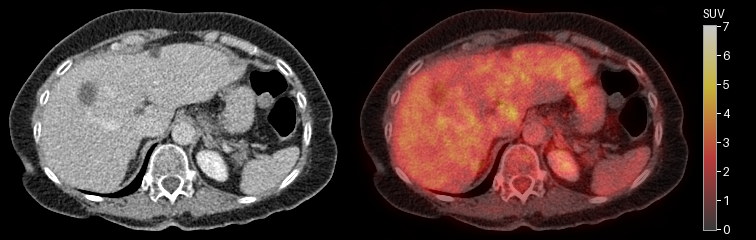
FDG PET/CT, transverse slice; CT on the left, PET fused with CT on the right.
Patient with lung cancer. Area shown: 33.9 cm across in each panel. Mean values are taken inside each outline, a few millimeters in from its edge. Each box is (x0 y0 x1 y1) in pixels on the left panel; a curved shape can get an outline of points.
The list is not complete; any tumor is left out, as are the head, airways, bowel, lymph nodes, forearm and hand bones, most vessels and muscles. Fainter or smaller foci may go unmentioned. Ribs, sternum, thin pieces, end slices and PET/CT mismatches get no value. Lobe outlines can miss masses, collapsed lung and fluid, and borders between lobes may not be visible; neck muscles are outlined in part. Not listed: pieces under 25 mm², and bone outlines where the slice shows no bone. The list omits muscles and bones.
Abdominal level.
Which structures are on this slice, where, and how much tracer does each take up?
Structures:
Left adrenal gland: (203 136 210 146)
Left kidney: (195 150 228 182); SUVmean 2.8
Liver: (41 43 243 192); SUVmean 2.8
Right lower lobe: (114 159 147 195)
Pancreas: (235 147 247 162)
Spleen: (240 146 299 194); SUVmean 1.7
Stomach: (221 84 254 132); SUVmean 2.3
Aorta: (172 121 194 145); SUVmean 2.2
Inferior vena cava: (135 118 163 135); SUVmean 2.5
Portal and splenic vein: (221 141 230 151)